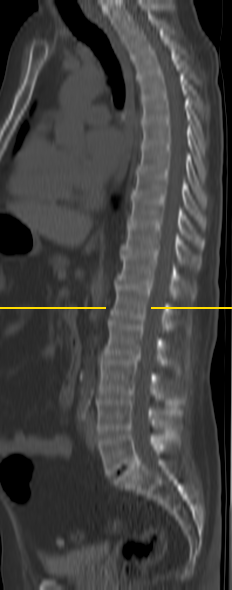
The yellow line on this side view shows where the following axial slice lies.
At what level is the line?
Level: L1.
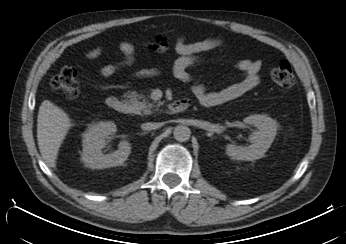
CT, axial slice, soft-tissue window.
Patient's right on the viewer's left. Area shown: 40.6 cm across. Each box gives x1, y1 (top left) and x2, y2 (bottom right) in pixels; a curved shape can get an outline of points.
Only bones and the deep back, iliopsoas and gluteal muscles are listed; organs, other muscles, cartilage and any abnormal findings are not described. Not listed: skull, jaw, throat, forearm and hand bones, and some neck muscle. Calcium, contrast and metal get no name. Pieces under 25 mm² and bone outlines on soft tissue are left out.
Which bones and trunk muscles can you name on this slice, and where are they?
On this slice:
- L1 vertebra: x1=142 y1=145 x2=198 y2=197
- Left 10th rib: x1=308 y1=95 x2=314 y2=106
- Left 11th rib: x1=294 y1=161 x2=307 y2=178
- Left 12th rib: x1=236 y1=198 x2=258 y2=204
- Right 10th rib: x1=29 y1=93 x2=34 y2=108
- Right 11th rib: x1=39 y1=161 x2=49 y2=174
- Right 12th rib: x1=85 y1=195 x2=104 y2=200
- Left deep back muscles: x1=173 y1=195 x2=234 y2=222
- Right deep back muscles: x1=100 y1=193 x2=163 y2=219